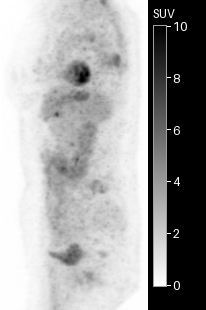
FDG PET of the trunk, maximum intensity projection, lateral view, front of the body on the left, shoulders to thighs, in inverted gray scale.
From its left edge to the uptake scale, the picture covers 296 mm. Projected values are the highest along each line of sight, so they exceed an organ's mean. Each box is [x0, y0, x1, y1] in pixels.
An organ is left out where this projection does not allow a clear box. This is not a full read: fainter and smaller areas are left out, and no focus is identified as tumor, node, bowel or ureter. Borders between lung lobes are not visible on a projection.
From top to bottom:
- Heart: [41, 48, 96, 96]; peak above SUV 10, the top of the scale
- Stomach: [35, 88, 92, 136]; peak SUV 6.3 in this picture
- Urinary bladder: [47, 243, 85, 268]; peak SUV 6.9 in this picture
- Kidney region: [63, 119, 99, 172]; peak SUV 5.2 in this picture
There is a focus of increased uptake at the level of the chest (peak SUV 5.8 in this picture), at [100, 53, 120, 69]. Focal uptake at the level of the lower neck, at [98, 0, 107, 6]: peak SUV 5.2 in this picture. A focus of increased uptake lies at the level of the chest, at [85, 33, 95, 42]; peak SUV 4.9 in this picture. There is a focus of increased uptake at the level of the pelvis (peak SUV 4.3 in this picture), at [90, 180, 96, 190]. At the edge of a vertebra, degenerative change or muscle can take up FDG; infection, inflammation or a tumor can look the same.
Further increased uptake at [45, 156, 58, 174] (peak SUV 4.8 in this picture) lies outside the named organs, though on this projection it may overlap them. There is also increased uptake at [52, 156, 87, 181] on this projection (peak SUV 6.9 in this picture).